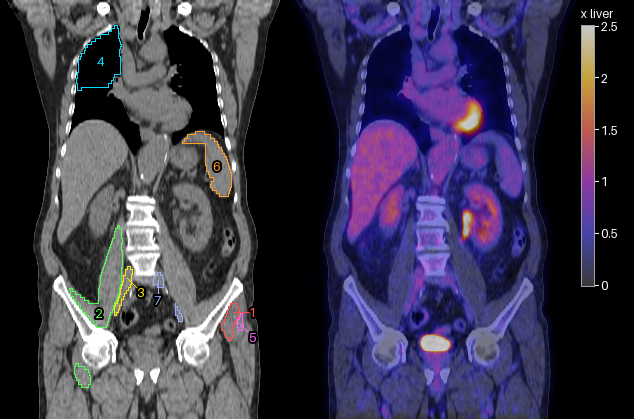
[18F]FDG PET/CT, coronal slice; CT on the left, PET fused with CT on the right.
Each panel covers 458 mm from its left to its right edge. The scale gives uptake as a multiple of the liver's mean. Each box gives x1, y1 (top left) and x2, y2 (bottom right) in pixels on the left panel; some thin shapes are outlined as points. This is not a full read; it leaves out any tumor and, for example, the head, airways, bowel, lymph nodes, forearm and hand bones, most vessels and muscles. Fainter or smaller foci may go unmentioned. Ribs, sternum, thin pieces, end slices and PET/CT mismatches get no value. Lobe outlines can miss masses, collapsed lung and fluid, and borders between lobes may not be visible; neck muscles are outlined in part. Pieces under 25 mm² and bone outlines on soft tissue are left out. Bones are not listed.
The plane lies in the middle of the trunk.
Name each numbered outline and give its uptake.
1: left gluteus minimus, mean uptake 0.3 times the liver's
2: right iliopsoas, mean uptake 0.3 times the liver's
3: right iliac vein, mean uptake 0.8 times the liver's
4: right upper lobe, mean uptake 0.2 times the liver's
5: left gluteus medius
6: spleen, mean uptake 0.7 times the liver's
7: left iliac vein
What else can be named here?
Left adrenal gland: x1=167 y1=172 x2=174 y2=177
Right adrenal gland: x1=121 y1=159 x2=130 y2=168
Urinary bladder: x1=128 y1=338 x2=161 y2=352; peak above 2.5 times the liver's mean, the top of the scale
Left kidney: x1=172 y1=184 x2=212 y2=249; mean uptake 1.0 times the liver's
Right kidney: x1=88 y1=184 x2=113 y2=237; mean uptake 1.1 times the liver's
Liver: x1=57 y1=119 x2=127 y2=243; here 1.0 times the whole liver's mean
Left lower lobe: x1=188 y1=94 x2=222 y2=133 and x1=174 y1=138 x2=181 y2=143; mean uptake 0.3 times the liver's
Right lower lobe: outline 121,103 128,121 132,122 133,125 138,125 140,143 135,152 132,152 120,128 116,127 115,124 111,124 110,121 105,121 104,118 84,118 83,121 78,121 77,124 71,127 74,109 81,109 82,106 120,106; mean uptake 0.3 times the liver's
Right middle lobe: x1=75 y1=84 x2=120 y2=108; mean uptake 0.3 times the liver's
Left upper lobe: x1=164 y1=25 x2=215 y2=105; mean uptake 0.3 times the liver's
Stomach: x1=171 y1=147 x2=197 y2=168; mean uptake 0.7 times the liver's
Left thyroid lobe: x1=150 y1=0 x2=160 y2=18
Right thyroid lobe: x1=131 y1=3 x2=139 y2=24
Myocardium: x1=165 y1=100 x2=190 y2=130; peak above 2.5 times the liver's mean, the top of the scale
Left atrium: x1=128 y1=88 x2=172 y2=121; mean uptake 0.8 times the liver's
Left ventricle: x1=170 y1=106 x2=176 y2=118
Aorta: x1=138 y1=134 x2=171 y2=180 and x1=142 y1=41 x2=166 y2=58; mean uptake 0.8 times the liver's
Pulmonary artery: x1=128 y1=66 x2=164 y2=87; mean uptake 0.7 times the liver's
Right gluteus medius: x1=49 y1=303 x2=60 y2=337; mean uptake 0.3 times the liver's
Right gluteus minimus: x1=59 y1=297 x2=72 y2=337; mean uptake 0.3 times the liver's
Left iliopsoas: outline 162,225 164,225 171,243 178,250 193,281 196,303 208,300 209,297 221,290 226,281 229,281 229,290 224,299 218,305 215,305 214,309 208,312 203,321 200,321 195,327 187,327 182,313 178,309 172,294 169,293 169,288 166,284 161,262 161,244 158,240 and x1=204 y1=350 x2=220 y2=384; mean uptake 0.2 times the liver's
Increased uptake in or close to the left kidney lies at x1=173 y1=213 x2=180 y2=237; peak above 2.5 times the liver's mean, the top of the scale.